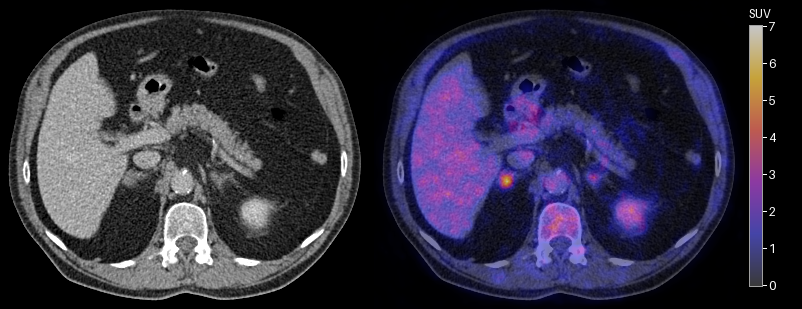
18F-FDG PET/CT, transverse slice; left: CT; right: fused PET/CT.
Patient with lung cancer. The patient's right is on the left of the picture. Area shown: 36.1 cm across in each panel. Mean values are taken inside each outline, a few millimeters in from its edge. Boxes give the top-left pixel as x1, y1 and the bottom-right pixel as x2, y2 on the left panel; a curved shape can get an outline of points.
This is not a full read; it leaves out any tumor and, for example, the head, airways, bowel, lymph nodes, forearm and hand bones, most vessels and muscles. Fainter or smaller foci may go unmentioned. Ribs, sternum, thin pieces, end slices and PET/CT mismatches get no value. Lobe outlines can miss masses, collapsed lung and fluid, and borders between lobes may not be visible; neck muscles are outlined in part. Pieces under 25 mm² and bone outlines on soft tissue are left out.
The slice passes through the abdomen.
| Structure | Location | Uptake |
|---|---|---|
| left adrenal gland | x1=210 y1=170 x2=232 y2=189 | - |
| right adrenal gland | x1=129 y1=170 x2=146 y2=178 | - |
| left kidney | x1=241 y1=198 x2=272 y2=228 | SUVmean about 2.9 |
| liver | x1=36 y1=53 x2=128 y2=237 | SUVmean about 2.1 |
| pancreas | outline 184,104 200,104 222,118 237,133 235,140 245,143 251,150 255,158 251,161 252,168 227,154 218,139 200,126 187,125 172,134 162,126 156,128 156,123 164,126 172,107 | SUVmean about 1.2 |
| stomach | x1=136 y1=73 x2=171 y2=111 | SUVmean about 1.4 |
| aorta | x1=170 y1=170 x2=194 y2=194 | SUVmean about 2.0 |
| inferior vena cava | x1=133 y1=150 x2=160 y2=168 | SUVmean about 1.6 |
| portal and splenic vein | x1=115 y1=127 x2=169 y2=151 and outline 204,135 212,139 235,163 251,174 243,174 219,157 | SUVmean about 1.7 |
| left deep back muscles | x1=193 y1=258 x2=265 y2=286 | SUVmean about 0.8 |
| right deep back muscles | x1=102 y1=263 x2=182 y2=286 | SUVmean about 1.0 |
| vertebrae (parts of two levels) | x1=158 y1=203 x2=211 y2=265 and x1=196 y1=256 x2=202 y2=262 | SUVmean about 2.5 |
| right ribs | x1=22 y1=159 x2=29 y2=182 and x1=46 y1=230 x2=65 y2=248 and x1=110 y1=261 x2=133 y2=266 | - |
| left ribs | x1=341 y1=150 x2=346 y2=175 and x1=301 y1=229 x2=323 y2=246 and x1=236 y1=258 x2=258 y2=265 | - |
Further areas of uptake in the abdomen or pelvis: x1=129 y1=176 x2=137 y2=185; peak SUV 6.3 in this picture.